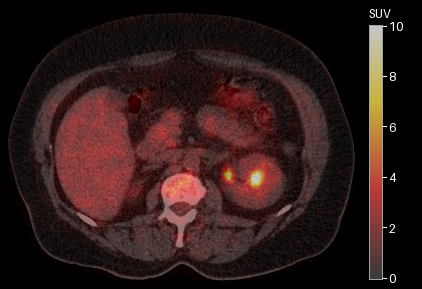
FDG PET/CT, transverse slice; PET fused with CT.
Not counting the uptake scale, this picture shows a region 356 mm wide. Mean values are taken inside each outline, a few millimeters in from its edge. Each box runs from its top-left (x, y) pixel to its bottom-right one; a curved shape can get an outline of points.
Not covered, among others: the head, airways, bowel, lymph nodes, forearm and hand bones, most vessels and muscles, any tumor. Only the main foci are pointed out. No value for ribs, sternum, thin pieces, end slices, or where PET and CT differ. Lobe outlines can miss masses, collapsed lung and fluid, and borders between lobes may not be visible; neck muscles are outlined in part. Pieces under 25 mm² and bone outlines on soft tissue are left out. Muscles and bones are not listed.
Abdominal level.
| Structure | Location | Uptake |
|---|---|---|
| gallbladder | (106, 90) to (125, 109) | SUVmean 1.3 |
| left kidney | (228, 153) to (284, 209) | SUVmean 2.2 |
| right kidney | (131, 182) to (139, 196) | - |
| liver | (55, 87) to (134, 220) | SUVmean 2.2 |
| pancreas | (146, 110) to (181, 147) | SUVmean 2.3 |
| aorta | (183, 151) to (199, 169) | SUVmean 1.5 |
| inferior vena cava | (159, 150) to (178, 161) | - |
On PET there is increased uptake at (223, 168) to (232, 181) and (248, 167) to (264, 189), in or next to the left kidney (highest among them: peak above SUV 10, the top of the scale).